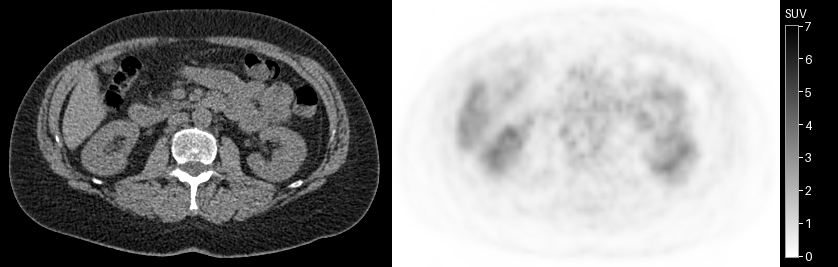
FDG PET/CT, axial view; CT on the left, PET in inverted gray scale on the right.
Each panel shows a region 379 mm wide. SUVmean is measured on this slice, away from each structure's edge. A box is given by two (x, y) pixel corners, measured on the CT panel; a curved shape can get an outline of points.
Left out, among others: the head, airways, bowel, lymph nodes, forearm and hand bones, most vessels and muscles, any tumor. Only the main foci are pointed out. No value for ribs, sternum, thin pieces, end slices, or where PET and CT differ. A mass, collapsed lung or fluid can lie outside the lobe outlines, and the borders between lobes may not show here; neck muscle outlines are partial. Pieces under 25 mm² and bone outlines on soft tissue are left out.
Abdominal level.
The gallbladder is at (103, 63)-(111, 70). Left kidney, (248, 126)-(305, 180), SUVmean about 2.3. Right kidney, (82, 120)-(138, 174), SUVmean about 2.4. Liver (62, 69)-(105, 148): SUVmean about 2.3. Pancreas (157, 100)-(181, 116): SUVmean about 1.2. Aorta, (192, 107)-(211, 125), SUVmean about 1.6. The inferior vena cava is at (168, 112)-(187, 125). Left deep back muscles (200, 183)-(264, 220): SUVmean about 0.6. Right deep back muscles (120, 181)-(188, 219): SUVmean about 0.5. The left psoas is at (220, 138)-(241, 173), SUVmean about 0.7. The right psoas is at (146, 138)-(168, 173), SUVmean about 0.7. Vertebra (171, 129)-(216, 163) and outline (174, 171) (184, 172) (194, 178) (211, 172) (207, 179) (196, 186) (194, 192) (196, 208) (191, 208) (191, 184) (187, 180) (182, 180) (171, 174): SUVmean about 1.4. The left rib is at (291, 180)-(302, 187).